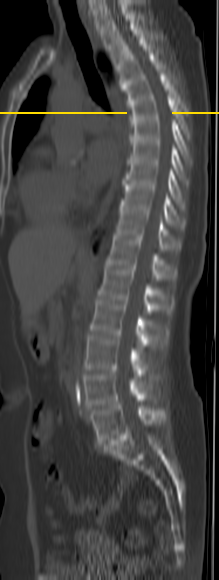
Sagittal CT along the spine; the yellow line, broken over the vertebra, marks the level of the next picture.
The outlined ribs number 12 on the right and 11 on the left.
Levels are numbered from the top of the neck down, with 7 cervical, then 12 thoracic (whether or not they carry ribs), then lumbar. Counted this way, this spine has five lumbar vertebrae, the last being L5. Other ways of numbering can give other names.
The slice is at T6.
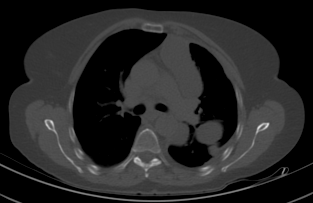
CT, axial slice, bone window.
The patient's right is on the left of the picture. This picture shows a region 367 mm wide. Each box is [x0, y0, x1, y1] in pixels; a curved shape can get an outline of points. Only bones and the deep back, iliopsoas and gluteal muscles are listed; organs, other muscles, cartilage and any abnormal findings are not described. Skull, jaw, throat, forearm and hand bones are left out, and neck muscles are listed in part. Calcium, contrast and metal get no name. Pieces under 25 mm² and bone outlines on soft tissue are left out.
[{"structure": "T6", "location": "[134, 129, 158, 153] and [134, 160, 160, 171]"}, {"structure": "part of T7", "location": "[134, 157, 141, 162] and [151, 159, 158, 162]"}, {"structure": "sternum", "location": "[142, 23, 162, 32]"}, {"structure": "left scapula", "location": "[222, 122, 268, 171]"}, {"structure": "right scapula", "location": "[45, 119, 81, 172]"}, {"structure": "left paraspinal muscles", "location": "[150, 167, 173, 181]"}, {"structure": "right paraspinal muscles", "location": "[122, 165, 142, 180]"}, {"structure": "right ribs", "location": "[69, 91, 73, 111] and [69, 127, 74, 141] and [75, 149, 82, 159] and [117, 150, 134, 168] and [88, 165, 99, 174]"}, {"structure": "left ribs", "location": "[236, 89, 241, 105] and [236, 124, 241, 138] and [222, 148, 232, 159] and [159, 154, 174, 168] and [199, 166, 212, 175]"}]